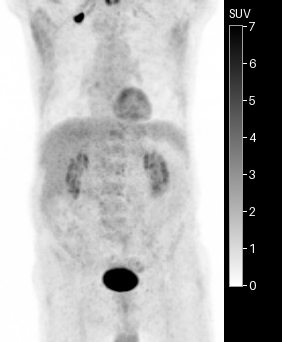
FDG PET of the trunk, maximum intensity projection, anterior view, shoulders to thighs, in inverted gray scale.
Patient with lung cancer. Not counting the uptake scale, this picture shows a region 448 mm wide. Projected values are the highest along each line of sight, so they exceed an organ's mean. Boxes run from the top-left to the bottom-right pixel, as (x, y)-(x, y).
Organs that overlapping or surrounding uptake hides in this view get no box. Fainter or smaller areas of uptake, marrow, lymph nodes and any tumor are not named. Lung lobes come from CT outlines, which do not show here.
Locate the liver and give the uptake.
At (40, 116)-(132, 206); projected value about SUV 2.4.
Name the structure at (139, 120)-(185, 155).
Spleen, projected value about SUV 1.9.
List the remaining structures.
Right kidney: (58, 138)-(92, 203); peak SUV 5.1 in this picture
Left kidney: (138, 148)-(175, 201); peak SUV 4.6 in this picture
Urinary bladder: (101, 263)-(140, 294); peak above SUV 7, the top of the scale
Heart: (86, 79)-(155, 123); peak SUV 4.8 in this picture
There is a focus of increased uptake in the right lung field, in or next to the right upper lobe (peak above SUV 7, the top of the scale), at (72, 11)-(85, 23). There is a focus of increased uptake in the lower neck, near the midline (peak SUV 6.6 in this picture), at (104, 0)-(120, 6). A focus of increased uptake lies at the level of the chest, 15 cm right of the midline, at (34, 31)-(42, 45); peak SUV 3.2 in this picture.